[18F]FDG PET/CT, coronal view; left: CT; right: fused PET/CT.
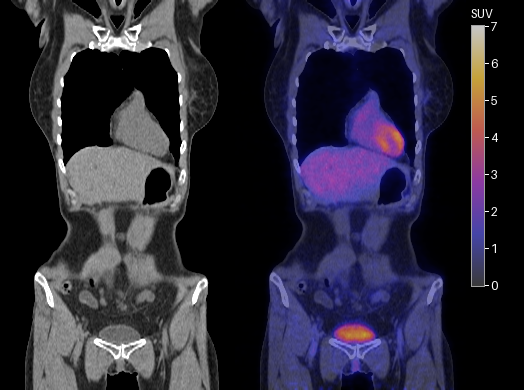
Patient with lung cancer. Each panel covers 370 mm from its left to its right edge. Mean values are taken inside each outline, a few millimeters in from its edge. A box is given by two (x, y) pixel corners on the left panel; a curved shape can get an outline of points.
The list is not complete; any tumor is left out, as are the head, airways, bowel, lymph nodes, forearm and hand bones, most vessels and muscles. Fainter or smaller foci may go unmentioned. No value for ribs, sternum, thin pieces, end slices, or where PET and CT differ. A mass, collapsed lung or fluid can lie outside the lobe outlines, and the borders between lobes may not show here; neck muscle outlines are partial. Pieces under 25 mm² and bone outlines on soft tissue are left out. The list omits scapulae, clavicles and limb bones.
The plane lies in the front part of the trunk.
[{"structure": "liver", "location": "(66, 146)-(160, 203)", "uptake": "SUVmean 2.2"}, {"structure": "right lower lobe", "location": "(62, 127)-(93, 160)", "uptake": "SUVmean 0.3"}, {"structure": "right middle lobe", "location": "(60, 99)-(117, 145)", "uptake": "SUVmean 0.2"}, {"structure": "left upper lobe", "location": "(119, 49)-(180, 156)", "uptake": "SUVmean 0.3"}, {"structure": "right upper lobe", "location": "(60, 49)-(131, 104)", "uptake": "SUVmean 0.3"}, {"structure": "stomach", "location": "(142, 165)-(173, 203)", "uptake": "SUVmean 0.6"}, {"structure": "myocardium", "location": "outline (149, 120) (159, 122) (170, 139) (167, 151) (162, 155) (152, 153) (145, 138) (144, 124)", "uptake": "peak SUV 4.6 in this picture"}, {"structure": "left ventricle", "location": "(151, 127)-(165, 153)", "uptake": "SUVmean 3.3"}, {"structure": "right ventricle", "location": "(115, 94)-(151, 151)", "uptake": "SUVmean 2.1"}, {"structure": "left iliac or femoral artery", "location": "(162, 328)-(167, 346)"}, {"structure": "right iliac or femoral artery", "location": "(74, 343)-(78, 353) and (77, 322)-(80, 331)"}, {"structure": "left iliac or femoral vein", "location": "(161, 337)-(164, 348)"}, {"structure": "right iliac or femoral vein", "location": "(79, 330)-(83, 346)"}, {"structure": "pulmonary artery", "location": "(136, 92)-(140, 95)"}, {"structure": "right gluteus minimus", "location": "(41, 291)-(45, 305)"}, {"structure": "left iliopsoas", "location": "(169, 292)-(191, 350)", "uptake": "SUVmean 0.8"}, {"structure": "right iliopsoas", "location": "(54, 298)-(76, 355)", "uptake": "SUVmean 0.9"}, {"structure": "left hip bone", "location": "(121, 339)-(145, 359) and (193, 279)-(206, 303)", "uptake": "SUVmean 1.1"}, {"structure": "right hip bone", "location": "(94, 337)-(119, 357) and outline (37, 272) (45, 277) (45, 282) (47, 283) (47, 288) (52, 300) (51, 306) (48, 305) (46, 292) (43, 287) (34, 278)", "uptake": "SUVmean 1.1"}, {"structure": "sternum", "location": "(102, 37)-(134, 50)"}, {"structure": "right ribs", "location": "(89, 43)-(92, 48) and (71, 52)-(75, 61) and (60, 77)-(62, 85) and (57, 99)-(59, 106) and (58, 118)-(61, 125) and (57, 133)-(59, 143) and (59, 159)-(64, 171)"}, {"structure": "left ribs", "location": "(147, 43)-(151, 48) and (165, 49)-(170, 57) and (177, 71)-(180, 81) and (179, 96)-(181, 106) and (180, 122)-(182, 130) and (181, 141)-(186, 153) and (179, 171)-(184, 181)"}]
Further areas of uptake in the abdomen or pelvis: (104, 328)-(136, 340); peak SUV 5.6 in this picture.